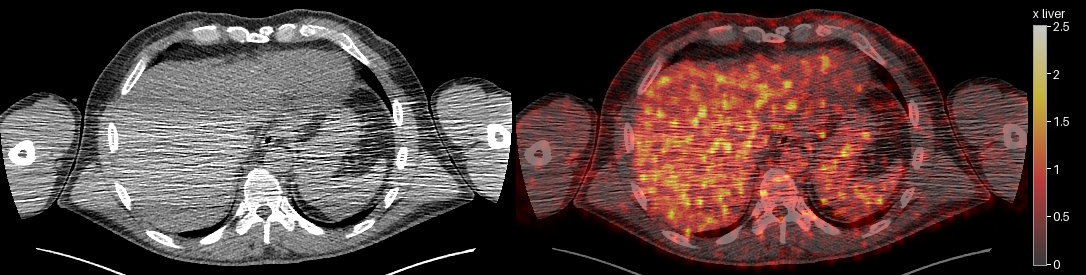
[18F]FDG PET/CT, axial slice; CT on the left, PET fused with CT on the right.
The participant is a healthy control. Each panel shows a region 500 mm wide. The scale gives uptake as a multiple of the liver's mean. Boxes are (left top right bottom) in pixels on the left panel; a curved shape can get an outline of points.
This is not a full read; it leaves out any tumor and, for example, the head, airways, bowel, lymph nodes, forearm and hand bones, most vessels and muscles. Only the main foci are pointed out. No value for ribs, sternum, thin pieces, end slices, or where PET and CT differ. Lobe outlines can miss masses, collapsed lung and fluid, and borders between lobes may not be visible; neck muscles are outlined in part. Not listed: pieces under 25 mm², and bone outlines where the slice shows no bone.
Lower chest and upper abdomen.
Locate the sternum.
At (244 31 268 42).
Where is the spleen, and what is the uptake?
At (299 161 384 217); mean uptake 0.8 times the liver's.
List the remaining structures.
Vertebrae (parts of two levels): (237 170 293 234) and (264 224 268 241); mean uptake 0.8 times the liver's
Right lower lobe: (179 217 226 236)
Left humerus: (486 123 510 149); mean uptake 0.2 times the liver's
Left upper lobe: outline 364,66 375,75 386,94 386,99 382,99 381,95 362,76
Right ventricle: (263 49 327 91); mean uptake 0.8 times the liver's
Left deep back muscles: (271 226 322 249); mean uptake 0.3 times the liver's
Right ribs: (123 61 143 94) and (107 124 117 152) and (115 184 130 209) and (237 202 245 216) and (201 227 223 243) and (147 232 182 248)
Left ventricle: (326 64 342 81)
Left lower lobe: outline 293,201 307,218 321,223 337,223 358,214 361,210 374,208 363,219 352,225 333,228 318,225 302,216 and (385 98 390 107)
Aorta: (265 147 292 171); mean uptake 0.7 times the liver's
Stomach: (301 112 358 177); mean uptake 0.8 times the liver's; in or next to it: peak over 2.5 x liver, where the scale ends
Left ribs: (341 35 367 64) and (394 101 402 124) and (397 147 407 168) and (385 189 397 208) and outline 284,198 299,216 322,231 311,232 293,221 281,208 and (346 219 373 237)
Liver: (120 60 275 231); mean uptake on this slice 1.0 times the whole liver's mean
Right humerus: (8 140 35 165); mean uptake 0.3 times the liver's
Right deep back muscles: (215 226 262 252); mean uptake 0.3 times the liver's
Myocardium: (311 55 353 103); mean uptake 0.6 times the liver's
Inferior vena cava: (236 135 252 151)